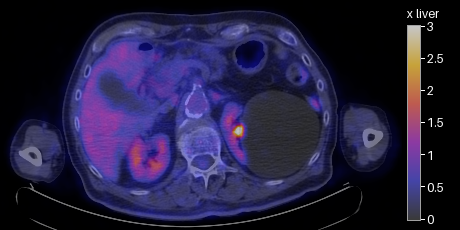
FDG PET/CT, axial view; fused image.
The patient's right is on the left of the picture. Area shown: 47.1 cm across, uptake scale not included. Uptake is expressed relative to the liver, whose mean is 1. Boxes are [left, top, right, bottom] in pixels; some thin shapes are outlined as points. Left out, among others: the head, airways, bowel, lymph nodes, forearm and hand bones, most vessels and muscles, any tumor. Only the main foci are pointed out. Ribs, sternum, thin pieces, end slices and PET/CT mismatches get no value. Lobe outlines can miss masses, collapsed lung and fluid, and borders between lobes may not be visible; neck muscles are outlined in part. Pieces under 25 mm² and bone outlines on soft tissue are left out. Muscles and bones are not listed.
Abdomen.
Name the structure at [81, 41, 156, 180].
Liver, mean uptake on this slice 1.0 times the whole liver's mean.
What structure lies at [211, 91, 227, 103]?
Left adrenal.
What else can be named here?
Aorta: [184, 94, 208, 116]; about 0.7 x liver
Stomach with its contents: [233, 39, 267, 74]; about 0.4 x liver
Left kidney: [220, 101, 252, 158]; about 0.9 x liver
Portal or splenic vein: [180, 59, 209, 79]
Pancreas: [154, 54, 192, 95] and [210, 68, 222, 79] and [200, 53, 215, 59]; about 0.7 x liver
Gallbladder: [101, 73, 136, 112]; about 0.3 x liver
Right kidney: [129, 133, 169, 181]; about 1.2 x liver
IVC: [159, 95, 176, 112]
On PET there is increased uptake at [233, 126, 242, 135], in or next to the left kidney (peak above the display maximum of 3 x liver).